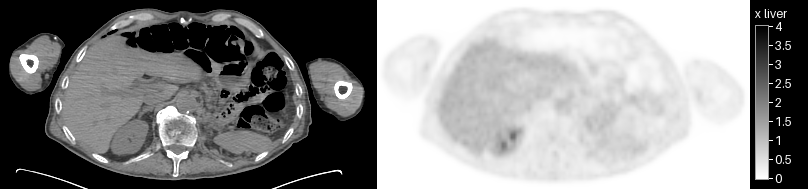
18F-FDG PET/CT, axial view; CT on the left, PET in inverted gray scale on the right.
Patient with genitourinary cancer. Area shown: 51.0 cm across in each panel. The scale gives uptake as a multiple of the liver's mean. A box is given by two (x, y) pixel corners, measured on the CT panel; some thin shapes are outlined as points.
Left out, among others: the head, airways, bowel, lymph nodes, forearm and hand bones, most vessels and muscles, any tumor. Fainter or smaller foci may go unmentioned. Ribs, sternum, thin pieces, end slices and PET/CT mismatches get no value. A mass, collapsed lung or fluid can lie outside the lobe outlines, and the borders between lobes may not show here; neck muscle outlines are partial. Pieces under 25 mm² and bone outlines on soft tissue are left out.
Abdominal level.
Right adrenal gland at (139, 107)-(152, 116). Right kidney (112, 120)-(147, 154): mean uptake 1.4 times the liver's. Liver (63, 37)-(204, 153): here 1.0 times the whole liver's mean. The spleen is at (212, 131)-(271, 153), mean uptake 0.7 times the liver's. Stomach (185, 49)-(250, 93) and (205, 112)-(216, 125): mean uptake 0.5 times the liver's. The aorta is at (175, 94)-(196, 111), mean uptake 0.9 times the liver's. Inferior vena cava, (143, 91)-(169, 106), mean uptake 0.9 times the liver's. The portal and splenic vein is at (134, 83)-(151, 90). Left deep back muscles, (181, 157)-(219, 173), mean uptake 0.3 times the liver's. The right deep back muscles are at (133, 156)-(171, 173), mean uptake 0.4 times the liver's. Left humerus, (334, 81)-(351, 98), mean uptake 0.2 times the liver's. Right humerus, (20, 54)-(38, 73), mean uptake 0.2 times the liver's. Vertebra (159, 114)-(196, 145) and outline (166, 151) (170, 151) (176, 155) (187, 152) (186, 157) (182, 158) (178, 162) (177, 175) (173, 175) (174, 161) (167, 155): mean uptake 0.4 times the liver's. The right ribs are at (76, 49)-(85, 61) and (62, 77)-(68, 87) and (56, 99)-(60, 112) and (63, 127)-(74, 143) and (93, 154)-(107, 162) and (126, 154)-(151, 163). Left ribs: (286, 57)-(292, 69) and (296, 85)-(301, 95) and (297, 105)-(301, 117) and (283, 129)-(292, 142) and (255, 152)-(266, 161) and (221, 161)-(231, 166).
Increased uptake in or close to the right kidney lies at (134, 133)-(137, 138); peak uptake 2.3 times the liver's mean.